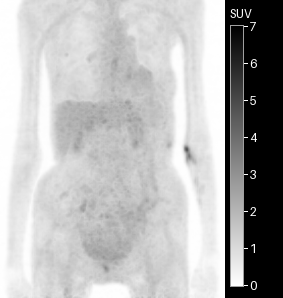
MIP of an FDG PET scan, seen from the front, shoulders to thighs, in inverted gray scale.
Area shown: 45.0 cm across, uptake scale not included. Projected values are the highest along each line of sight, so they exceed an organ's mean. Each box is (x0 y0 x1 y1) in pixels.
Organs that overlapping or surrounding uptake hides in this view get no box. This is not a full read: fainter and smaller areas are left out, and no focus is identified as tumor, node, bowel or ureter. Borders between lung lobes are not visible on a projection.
Organs that stand out:
- Heart: (97 54 157 108); SUV up to 2.5 here
- Liver: (54 99 148 157); around SUV 2.0 as projected
- Left kidney: (124 110 148 148); SUV up to 2.8 here